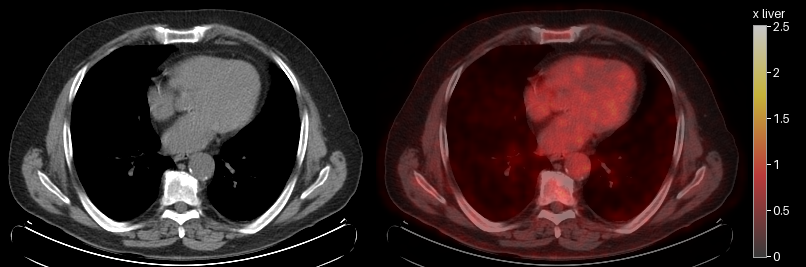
PET/CT with FDG, axial view; left: CT; right: fused PET/CT.
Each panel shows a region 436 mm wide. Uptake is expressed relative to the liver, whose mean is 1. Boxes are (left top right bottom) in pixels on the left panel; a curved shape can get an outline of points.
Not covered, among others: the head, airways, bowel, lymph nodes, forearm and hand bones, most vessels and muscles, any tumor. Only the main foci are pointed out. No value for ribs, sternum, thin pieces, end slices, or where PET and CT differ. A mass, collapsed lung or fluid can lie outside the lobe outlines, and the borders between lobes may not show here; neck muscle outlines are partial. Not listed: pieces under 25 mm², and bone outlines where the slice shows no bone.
The slice passes through the chest.
[{"structure": "left lower lobe", "location": "(207 127 299 221)", "uptake": "mean uptake 0.3 times the liver's"}, {"structure": "right lower lobe", "location": "(73 131 173 219)", "uptake": "mean uptake 0.3 times the liver's"}, {"structure": "right middle lobe", "location": "(72 46 173 141)", "uptake": "mean uptake 0.2 times the liver's"}, {"structure": "left upper lobe", "location": "outline 282,71 294,90 299,128 297,130 274,126 233,139 263,112 272,93 275,76", "uptake": "mean uptake 0.2 times the liver's"}, {"structure": "myocardium", "location": "outline 232,61 251,64 258,73 260,89 248,121 236,129 225,131 221,126 235,120 250,99 253,86 250,73 237,67 230,70 213,91 205,92 198,88", "uptake": "mean uptake 0.6 times the liver's"}, {"structure": "left atrium", "location": "(164 109 220 151)", "uptake": "mean uptake 0.8 times the liver's"}, {"structure": "right atrium", "location": "(145 77 177 119)", "uptake": "mean uptake 0.8 times the liver's"}, {"structure": "left ventricle", "location": "(193 68 252 125)", "uptake": "mean uptake 0.8 times the liver's"}, {"structure": "right ventricle", "location": "(172 55 231 89)", "uptake": "mean uptake 0.7 times the liver's"}, {"structure": "aorta", "location": "(188 153 214 178)", "uptake": "mean uptake 0.8 times the liver's"}, {"structure": "left deep back muscles", "location": "(186 222 219 243)", "uptake": "mean uptake 0.3 times the liver's"}, {"structure": "right deep back muscles", "location": "(141 220 176 240)", "uptake": "mean uptake 0.3 times the liver's"}, {"structure": "left scapula", "location": "outline 326,167 328,167 328,173 324,181 307,195 301,197 318,179 321,171"}, {"structure": "right scapula", "location": "outline 39,173 43,174 68,200 68,202 64,201 45,186 40,179"}, {"structure": "sternum", "location": "(163 29 197 42)"}, {"structure": "vertebrae (parts of two levels)", "location": "(164 173 196 204) and (162 211 198 223) and (179 227 183 236)", "uptake": "mean uptake 0.7 times the liver's"}, {"structure": "right ribs", "location": "(69 68 84 99) and (64 125 71 166) and outline 81,197 86,198 111,221 135,227 124,231 104,228 87,211"}, {"structure": "left ribs", "location": "(277 59 298 91) and (297 118 307 161) and outline 289,185 293,186 287,200 267,223 254,232 240,231 266,213"}]